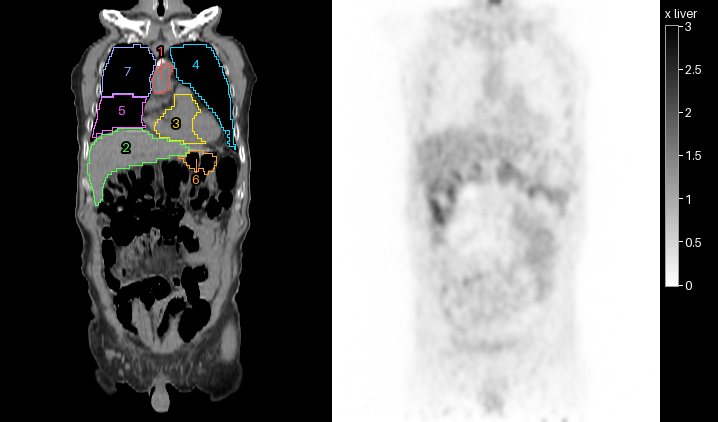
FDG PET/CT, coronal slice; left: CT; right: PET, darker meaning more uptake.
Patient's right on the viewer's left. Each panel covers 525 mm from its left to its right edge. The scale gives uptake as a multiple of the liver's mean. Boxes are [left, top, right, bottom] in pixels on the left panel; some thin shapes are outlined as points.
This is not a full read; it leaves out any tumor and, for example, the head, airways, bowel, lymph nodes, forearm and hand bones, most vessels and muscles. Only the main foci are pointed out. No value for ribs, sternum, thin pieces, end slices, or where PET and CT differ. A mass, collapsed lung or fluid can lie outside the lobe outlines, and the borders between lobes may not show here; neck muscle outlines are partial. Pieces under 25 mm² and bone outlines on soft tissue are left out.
The plane lies in the front part of the trunk.
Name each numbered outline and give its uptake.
1: aorta, about 0.7 x liver
2: liver, here 0.9 times the whole liver's mean
3: right ventricle, about 0.6 x liver
4: upper lobe of the left lung, about 0.2 x liver
5: middle lobe of the right lung, about 0.3 x liver
6: stomach with its contents, about 0.5 x liver
7: upper lobe of the right lung, about 0.2 x liver
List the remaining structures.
Heart muscle: [193, 113, 221, 143]
Right atrium: [142, 97, 156, 127]; about 0.5 x liver
Left ventricle: [201, 119, 216, 137]
Pulmonary artery: [175, 84, 189, 93]
Left clavicle: outline 211,6 216,6 216,15 213,15 208,21 204,21 203,24 196,24 187,33 181,33 180,37 174,37 171,22 191,22 192,19 200,16 204,9 210,9; about 0.5 x liver
Right clavicle: outline 104,9 112,9 113,13 119,13 128,22 148,22 148,33 143,37 143,34 138,33 137,30 130,30 129,27 122,27 121,24 114,24 113,21 108,21 103,15
Right ribs: [108, 47, 111, 52] and [100, 63, 103, 74] and [96, 84, 100, 96] and [92, 103, 96, 112] and [87, 119, 92, 130] and [84, 141, 87, 158]
Left ribs: [193, 34, 197, 37] and [223, 66, 227, 74] and [230, 88, 233, 96] and [233, 106, 236, 118] and [234, 125, 238, 140] and [239, 147, 244, 162] and [238, 184, 244, 196]
Focal uptake in the lower neck, near the midline, at [157, 0, 167, 2]: up to 1.8 x liver.
There is also increased uptake at [103, 206, 107, 215] (up to 2.2 x liver), outside the named organs.